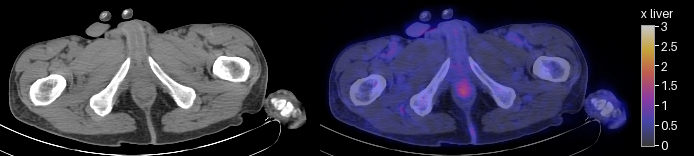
18F-FDG PET/CT, axial slice; left: CT; right: fused PET/CT.
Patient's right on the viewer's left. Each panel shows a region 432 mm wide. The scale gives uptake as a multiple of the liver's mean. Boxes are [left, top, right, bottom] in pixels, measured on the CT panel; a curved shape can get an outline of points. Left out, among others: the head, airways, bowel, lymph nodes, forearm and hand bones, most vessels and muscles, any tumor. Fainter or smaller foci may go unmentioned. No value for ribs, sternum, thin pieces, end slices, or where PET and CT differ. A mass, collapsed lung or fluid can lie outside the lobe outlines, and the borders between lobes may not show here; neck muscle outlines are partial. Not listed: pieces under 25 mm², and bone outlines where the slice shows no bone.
Pelvis.
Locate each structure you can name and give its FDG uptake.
Outlined structures:
- Left gluteus maximus: [163, 87, 246, 131]; mean uptake 0.3 times the liver's
- Right gluteus maximus: [38, 108, 133, 133]; mean uptake 0.3 times the liver's
- Left iliopsoas: [209, 51, 217, 57]
- Right iliopsoas: [51, 60, 66, 74]; mean uptake 0.4 times the liver's
- Left inferior pubic (ischiopubic) ramus and ischium: outline 148,57 173,81 193,90 195,96 189,107 184,108 178,105 169,89 151,68; mean uptake 0.5 times the liver's
- Right inferior pubic (ischiopubic) ramus and ischium: outline 128,58 127,70 111,98 110,110 104,115 98,114 91,107 90,99 111,82; mean uptake 0.6 times the liver's
- Left femur: [213, 56, 250, 82]; mean uptake 0.5 times the liver's
- Right femur: [29, 74, 65, 105]; mean uptake 0.5 times the liver's